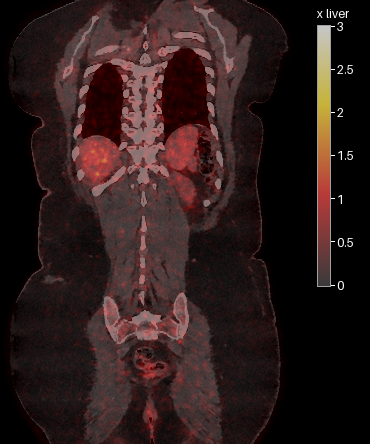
PET/CT with FDG, coronal view; fused image.
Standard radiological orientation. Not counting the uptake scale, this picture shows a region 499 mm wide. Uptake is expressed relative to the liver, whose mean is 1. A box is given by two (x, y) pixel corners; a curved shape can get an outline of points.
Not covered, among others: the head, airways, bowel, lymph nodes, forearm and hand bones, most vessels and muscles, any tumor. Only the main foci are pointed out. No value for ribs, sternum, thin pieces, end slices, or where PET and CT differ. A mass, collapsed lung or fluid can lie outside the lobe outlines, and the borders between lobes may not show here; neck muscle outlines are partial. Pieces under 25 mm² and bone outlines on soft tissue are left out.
The plane lies in the back part of the trunk.
| Structure | Location | Uptake |
|---|---|---|
| left kidney | (172, 171)-(196, 202) | - |
| liver | (79, 135)-(117, 179) | mean uptake on this slice 0.9 times the whole liver's mean |
| left lower lobe | (161, 45)-(209, 138) | mean uptake 0.3 times the liver's |
| right lower lobe | (81, 60)-(122, 143) | mean uptake 0.3 times the liver's |
| spleen | (166, 124)-(197, 168) | mean uptake 0.8 times the liver's |
| left deep back muscles | (145, 176)-(185, 312) and (147, 19)-(167, 60) | mean uptake 0.2 times the liver's |
| right deep back muscles | (98, 176)-(140, 315) and (124, 28)-(142, 60) | mean uptake 0.2 times the liver's |
| left gluteus maximus | (171, 305)-(219, 442) | mean uptake 0.2 times the liver's |
| right gluteus maximus | (85, 310)-(128, 440) | mean uptake 0.2 times the liver's |
| left ilium | (173, 291)-(188, 337) | mean uptake 0.4 times the liver's |
| right ilium | (102, 295)-(118, 339) | mean uptake 0.4 times the liver's |
| sacrum | (115, 310)-(178, 342) | mean uptake 0.4 times the liver's |
| left scapula | outline (195, 8) (211, 8) (208, 18) (212, 24) (218, 26) (224, 41) (225, 52) (232, 58) (230, 70) (226, 67) (224, 45) (217, 30) (208, 22) (205, 15) | - |
| right scapula | outline (93, 15) (95, 15) (95, 18) (92, 21) (92, 25) (90, 29) (84, 34) (80, 44) (78, 45) (78, 47) (72, 56) (71, 70) (68, 74) (63, 77) (63, 69) (65, 68) (65, 65) (70, 63) (71, 56) (74, 52) (76, 45) (81, 39) (81, 35) (91, 24) | - |
| vertebrae (parts of 16 levels) | (143, 26)-(145, 33) and (142, 40)-(147, 48) and (158, 46)-(165, 55) and (139, 53)-(151, 62) and (125, 60)-(160, 77) and (146, 75)-(155, 92) and (128, 76)-(141, 93) and (146, 90)-(155, 107) and (128, 91)-(139, 108) and (145, 106)-(155, 124) and (126, 108)-(139, 127) and (126, 124)-(157, 142) and (128, 144)-(157, 163) and (136, 164)-(157, 183) and (128, 165)-(136, 172) and (152, 183)-(155, 190) and (130, 184)-(132, 188) and (140, 190)-(145, 204) and (140, 215)-(145, 229) and (140, 235)-(144, 248) and (140, 255)-(144, 265) and (139, 274)-(143, 282) and (139, 290)-(142, 303) | mean uptake 0.4 times the liver's |
| right ribs | (94, 46)-(116, 55) and (111, 58)-(125, 68) and (84, 65)-(98, 77) and (122, 75)-(127, 82) and (79, 85)-(87, 98) and (123, 89)-(128, 98) and (78, 104)-(84, 117) and (122, 108)-(127, 115) and (122, 123)-(127, 132) and (73, 124)-(81, 138) and (120, 143)-(126, 149) and (71, 146)-(78, 160) and outline (121, 168) (124, 168) (122, 174) (115, 179) (114, 182) (107, 184) (101, 192) (94, 197) (91, 190) (97, 185) (107, 183) (116, 171) and (77, 169)-(83, 180) | - |
| left ribs | (173, 31)-(204, 42) and (165, 45)-(177, 53) and (195, 49)-(210, 59) and (161, 61)-(166, 68) and (206, 68)-(213, 77) and (157, 75)-(162, 83) and (208, 84)-(214, 94) and (156, 90)-(160, 98) and (208, 103)-(213, 117) and (156, 105)-(160, 115) and (157, 124)-(162, 132) and (211, 125)-(217, 139) and (158, 143)-(163, 149) and (217, 153)-(222, 167) and (160, 166)-(167, 175) and (216, 179)-(219, 189) and (204, 200)-(210, 207) | - |